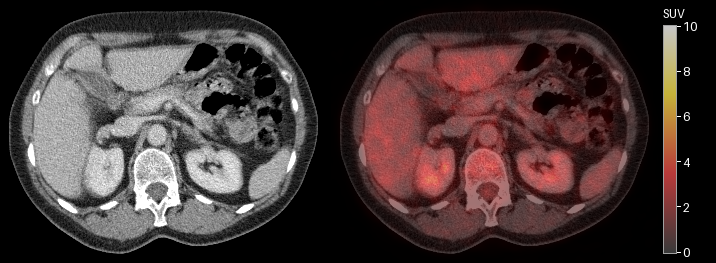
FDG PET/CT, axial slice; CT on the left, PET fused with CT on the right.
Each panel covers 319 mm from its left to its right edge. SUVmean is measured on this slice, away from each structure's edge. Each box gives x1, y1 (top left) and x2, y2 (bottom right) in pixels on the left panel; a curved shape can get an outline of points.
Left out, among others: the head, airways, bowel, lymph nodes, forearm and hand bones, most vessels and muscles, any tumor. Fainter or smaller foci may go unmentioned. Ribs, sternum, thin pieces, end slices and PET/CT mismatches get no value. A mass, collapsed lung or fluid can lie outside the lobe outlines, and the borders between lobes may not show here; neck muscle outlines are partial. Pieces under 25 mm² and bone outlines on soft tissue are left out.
Abdominal level.
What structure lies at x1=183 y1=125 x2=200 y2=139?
Left adrenal.
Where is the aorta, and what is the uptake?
At x1=147 y1=125 x2=166 y2=145; mean SUV 1.9.
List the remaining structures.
Portal or splenic vein: x1=141 y1=97 x2=166 y2=110 and x1=173 y1=101 x2=199 y2=124
Right ribs: x1=33 y1=92 x2=38 y2=104 and x1=29 y1=145 x2=34 y2=165 and x1=58 y1=200 x2=75 y2=213 and x1=101 y1=202 x2=115 y2=208
Gallbladder: x1=86 y1=72 x2=105 y2=90
IVC: x1=112 y1=117 x2=140 y2=136; mean SUV 1.3
Stomach with its contents: x1=175 y1=43 x2=222 y2=80; mean SUV 0.7
Right paraspinal muscles: x1=87 y1=206 x2=152 y2=236; mean SUV 1.0
Left kidney: x1=186 y1=146 x2=242 y2=193; mean SUV 2.5
Left ribs: x1=281 y1=71 x2=291 y2=82 and x1=292 y1=100 x2=297 y2=110 and x1=287 y1=152 x2=294 y2=171 and x1=195 y1=195 x2=211 y2=202 and x1=236 y1=205 x2=252 y2=213
Vertebrae (parts of two levels): x1=135 y1=149 x2=179 y2=208 and x1=141 y1=198 x2=174 y2=225; mean SUV 2.7
Left paraspinal muscles: x1=167 y1=200 x2=228 y2=231; mean SUV 0.8
Liver: x1=33 y1=74 x2=88 y2=197 and x1=106 y1=46 x2=191 y2=90 and x1=64 y1=45 x2=103 y2=74; mean SUV 2.2
Right kidney: x1=84 y1=146 x2=123 y2=196; mean SUV 2.9
Spleen: x1=249 y1=148 x2=289 y2=199; mean SUV 1.8
Pancreas: x1=132 y1=86 x2=186 y2=111 and x1=196 y1=114 x2=209 y2=131; mean SUV 1.6
On PET there is increased uptake at x1=95 y1=176 x2=105 y2=182, in or next to the right kidney (SUV up to 4.4 here).